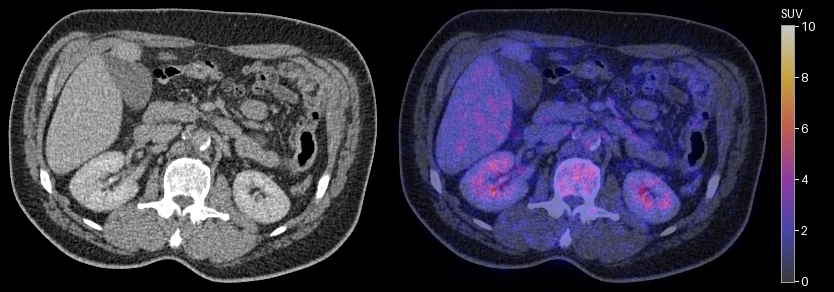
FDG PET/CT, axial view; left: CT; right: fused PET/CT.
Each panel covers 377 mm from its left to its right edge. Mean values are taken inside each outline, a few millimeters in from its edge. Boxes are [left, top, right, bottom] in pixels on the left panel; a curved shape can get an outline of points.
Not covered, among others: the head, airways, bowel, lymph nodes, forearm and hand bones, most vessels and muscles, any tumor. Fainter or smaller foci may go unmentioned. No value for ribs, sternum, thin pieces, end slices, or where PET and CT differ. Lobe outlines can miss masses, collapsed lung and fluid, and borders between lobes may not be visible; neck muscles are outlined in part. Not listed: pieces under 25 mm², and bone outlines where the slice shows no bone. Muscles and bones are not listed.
Abdomen.
Structures:
Gallbladder: [101, 52, 151, 107]; SUVmean about 1.1
Left kidney: [234, 169, 290, 222]; SUVmean about 2.6
Right kidney: [69, 151, 137, 211]; SUVmean about 2.9
Liver: [46, 55, 122, 173] and [110, 41, 140, 62] and [160, 52, 171, 59]; SUVmean about 2.3
Pancreas: [158, 101, 202, 120]; SUVmean about 1.8
Aorta: [191, 129, 210, 148]; SUVmean about 2.5
Inferior vena cava: [152, 125, 180, 142]; SUVmean about 2.1
Increased uptake in or close to the left kidney lies at [250, 187, 260, 207] and [272, 199, 278, 206]; highest among them: peak SUV 5.1 in this picture. Increased uptake in or close to the right kidney lies at [85, 176, 91, 184], [99, 161, 106, 170] and [99, 185, 107, 195]; highest among them: peak SUV 5.6 in this picture.